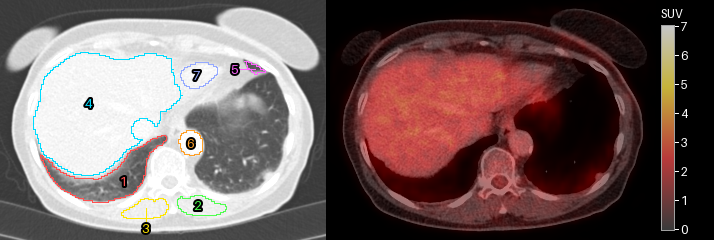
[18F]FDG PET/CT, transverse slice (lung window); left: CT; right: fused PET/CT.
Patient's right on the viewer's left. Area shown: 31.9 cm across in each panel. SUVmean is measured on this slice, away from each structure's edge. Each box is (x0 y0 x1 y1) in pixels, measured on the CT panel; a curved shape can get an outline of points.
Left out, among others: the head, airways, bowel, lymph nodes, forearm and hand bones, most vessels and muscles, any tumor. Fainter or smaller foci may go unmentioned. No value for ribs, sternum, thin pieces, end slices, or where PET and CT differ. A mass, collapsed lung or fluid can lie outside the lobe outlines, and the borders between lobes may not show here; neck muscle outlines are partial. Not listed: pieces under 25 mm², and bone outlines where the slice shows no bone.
Level of the lung bases and upper abdomen.
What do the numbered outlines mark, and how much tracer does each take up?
1: right lower lobe, SUVmean 0.7, well below the liver
2: left deep back muscles, SUVmean 1.0
3: right deep back muscles, SUVmean 0.9
4: liver, SUVmean 2.5
5: left upper lobe
6: aorta, SUVmean 1.7, below the liver
7: right ventricle, SUVmean 1.4, below the liver
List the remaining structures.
Left lower lobe: (184 72 288 194); SUVmean 0.5, well below the liver
Inferior vena cava: (132 119 153 138); SUVmean 2.0, below the liver
Vertebrae (parts of two levels): (149 147 193 198) and (170 204 176 212); SUVmean 1.5
Right ribs: (47 47 71 66) and (27 93 36 114) and (30 142 40 166) and (148 178 151 186) and (60 192 88 208) and (120 192 142 206)
Left ribs: (261 62 277 75) and (284 95 294 114) and (286 133 293 152) and (257 175 277 194) and (201 190 225 198)